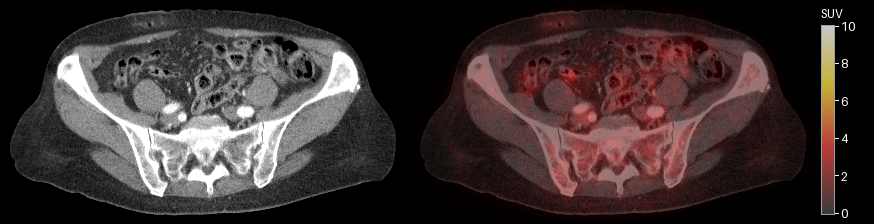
PET/CT with FDG, axial view; left: CT; right: fused PET/CT.
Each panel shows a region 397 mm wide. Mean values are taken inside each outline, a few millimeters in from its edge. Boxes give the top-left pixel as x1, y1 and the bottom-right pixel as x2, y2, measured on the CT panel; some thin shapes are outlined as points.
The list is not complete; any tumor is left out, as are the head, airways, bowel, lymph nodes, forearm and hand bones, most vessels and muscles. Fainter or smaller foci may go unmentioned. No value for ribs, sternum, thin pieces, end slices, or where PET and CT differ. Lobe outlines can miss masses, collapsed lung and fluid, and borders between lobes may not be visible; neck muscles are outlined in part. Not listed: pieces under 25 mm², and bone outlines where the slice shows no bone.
Pelvis.
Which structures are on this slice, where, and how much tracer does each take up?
| Structure | Location | Uptake |
|---|---|---|
| left iliac artery | x1=238 y1=107 x2=254 y2=117 | - |
| right iliac artery | x1=162 y1=104 x2=177 y2=114 | - |
| left iliac vein | x1=222 y1=107 x2=238 y2=120 | - |
| right iliac vein | x1=162 y1=113 x2=178 y2=125 | - |
| left deep back muscles | x1=216 y1=178 x2=247 y2=194 | SUVmean about 0.9 |
| right deep back muscles | x1=173 y1=181 x2=204 y2=197 | SUVmean about 0.9 |
| left gluteus maximus | x1=278 y1=150 x2=311 y2=175 | SUVmean about 0.6 |
| right gluteus maximus | x1=88 y1=147 x2=141 y2=188 | SUVmean about 0.6 |
| left gluteus medius | x1=279 y1=90 x2=351 y2=157 | SUVmean about 0.7 |
| right gluteus medius | outline 59,89 74,96 118,130 131,147 134,160 128,160 109,146 71,129 62,120 56,106 56,90 | SUVmean about 0.7 |
| left iliopsoas | x1=245 y1=73 x2=328 y2=117 | SUVmean about 1.1 |
| right iliopsoas | x1=90 y1=81 x2=164 y2=125 | SUVmean about 0.9 |
| left ilium | outline 335,50 341,50 352,59 358,88 310,101 289,119 278,141 272,177 259,188 253,173 259,163 256,155 264,143 264,122 283,118 321,91 329,78 | SUVmean about 1.5 |
| right ilium | outline 71,53 77,53 81,71 97,100 116,115 147,130 151,147 149,154 157,164 158,177 166,182 163,194 153,194 145,185 130,139 118,122 58,77 59,64 | SUVmean about 1.6 |
| sacrum | x1=150 y1=124 x2=261 y2=194 | SUVmean about 1.8 |